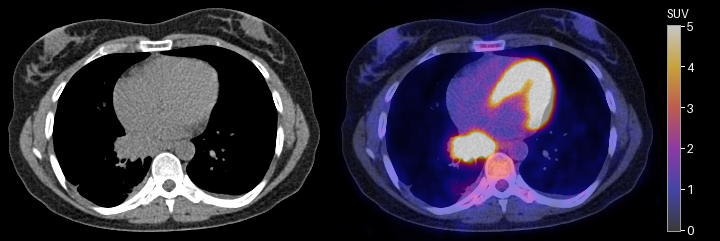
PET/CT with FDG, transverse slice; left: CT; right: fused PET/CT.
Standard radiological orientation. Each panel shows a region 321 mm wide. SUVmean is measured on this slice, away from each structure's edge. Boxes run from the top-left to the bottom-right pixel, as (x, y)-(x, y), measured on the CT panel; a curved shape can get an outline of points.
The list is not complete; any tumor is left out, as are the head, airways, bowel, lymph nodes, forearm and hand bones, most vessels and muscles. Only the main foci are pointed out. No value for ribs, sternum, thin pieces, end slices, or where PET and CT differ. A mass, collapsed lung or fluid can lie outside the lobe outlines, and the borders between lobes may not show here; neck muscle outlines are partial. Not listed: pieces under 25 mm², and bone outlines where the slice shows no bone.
Chest.
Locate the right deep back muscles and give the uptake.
At (133, 199)-(166, 219); SUVmean 0.7.
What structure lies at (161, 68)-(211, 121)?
Left ventricle, SUVmean 4.2.
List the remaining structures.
Left lower lobe: (187, 97)-(275, 195); SUVmean 0.6
Right ribs: (86, 48)-(105, 62) and (53, 83)-(64, 101) and (45, 113)-(52, 138) and (52, 156)-(66, 189) and outline (150, 178) (153, 187) (140, 204) (131, 209) (112, 213) (95, 209) (114, 208) (125, 204) (142, 190)
Right atrium: (113, 80)-(157, 130); SUVmean 1.3
Right ventricle: (133, 56)-(194, 99); SUVmean 1.9
Left ribs: (253, 60)-(268, 78) and (273, 93)-(282, 112) and (275, 128)-(282, 155) and outline (185, 176) (198, 190) (221, 200) (238, 199) (263, 184) (248, 203) (219, 206) (201, 200) (184, 184)
Left deep back muscles: (175, 197)-(209, 218); SUVmean 0.8
Right middle lobe: (53, 53)-(148, 172); SUVmean 0.4
Aorta: (175, 140)-(195, 159); SUVmean 1.5
Left atrium: (136, 110)-(192, 147); SUVmean 2.4
Right lower lobe: (64, 137)-(148, 206); SUVmean 0.6
Left upper lobe: outline (192, 47) (223, 48) (242, 56) (262, 74) (271, 96) (252, 99) (228, 115) (220, 116) (226, 89) (223, 87) (224, 76) (214, 61) (203, 55) (169, 53); SUVmean 0.3
Vertebrae (parts of two levels): (144, 153)-(198, 203) and (166, 199)-(174, 209); SUVmean 2.9
Myocardium: outline (195, 60) (211, 63) (220, 79) (215, 107) (209, 118) (198, 126) (193, 122) (207, 106) (212, 92) (212, 79) (205, 69) (193, 70) (180, 89) (161, 101) (173, 79); above SUV 5, the top of the scale
Sternum: (141, 40)-(172, 50)